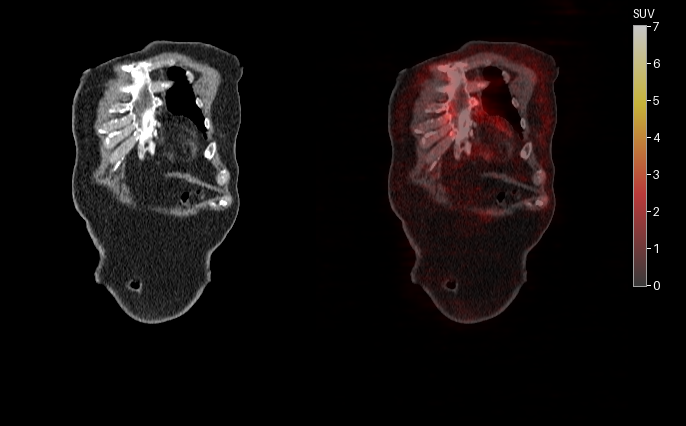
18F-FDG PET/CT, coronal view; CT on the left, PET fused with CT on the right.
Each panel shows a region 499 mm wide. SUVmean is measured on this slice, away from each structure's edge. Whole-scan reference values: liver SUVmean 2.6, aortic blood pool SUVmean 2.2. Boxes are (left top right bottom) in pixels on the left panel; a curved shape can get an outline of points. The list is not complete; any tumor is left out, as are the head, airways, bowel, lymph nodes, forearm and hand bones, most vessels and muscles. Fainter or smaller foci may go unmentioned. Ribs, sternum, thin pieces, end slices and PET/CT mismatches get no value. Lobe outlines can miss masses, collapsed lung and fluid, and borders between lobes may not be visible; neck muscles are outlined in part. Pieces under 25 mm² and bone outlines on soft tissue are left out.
The plane lies in the front part of the trunk.
Left upper lobe (166 68 204 128): SUVmean 0.4, well below the liver. Sternum at (129 62 155 151). Left ribs at (186 71 192 82) and (196 98 201 106) and (204 118 208 128) and (205 143 215 157).